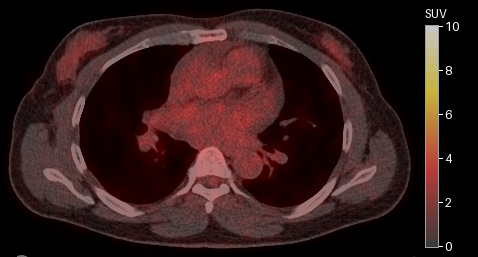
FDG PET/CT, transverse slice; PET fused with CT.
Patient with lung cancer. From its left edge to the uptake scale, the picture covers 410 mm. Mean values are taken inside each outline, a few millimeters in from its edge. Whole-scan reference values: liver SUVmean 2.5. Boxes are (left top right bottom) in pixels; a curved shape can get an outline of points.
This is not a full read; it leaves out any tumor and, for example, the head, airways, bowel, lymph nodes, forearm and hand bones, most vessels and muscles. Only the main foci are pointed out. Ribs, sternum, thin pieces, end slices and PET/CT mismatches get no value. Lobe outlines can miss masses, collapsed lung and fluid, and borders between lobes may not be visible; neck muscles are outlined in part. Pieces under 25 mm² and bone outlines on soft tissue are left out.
Chest.
The left lower lobe is at (244 150 335 206), SUVmean about 0.7, well below the liver. The right lower lobe is at (82 141 197 203), SUVmean about 0.7, well below the liver. Right middle lobe (81 70 169 146): SUVmean about 0.6, well below the liver. Left upper lobe, (259 46 343 162), SUVmean about 0.6, well below the liver. Right upper lobe (99 46 189 80): SUVmean about 0.5, well below the liver. Left atrium (182 106 240 140): SUVmean about 2.3, similar to the liver. Right atrium: (172 61 189 86). The aorta is at (188 66 226 97) and (233 150 261 179), SUVmean about 2.3, similar to the liver. Junction of the right ventricular outflow tract and the main pulmonary artery (224 47 260 83): SUVmean about 2.1, below the liver. The pulmonary artery is at (278 155 284 160). Left deep back muscles (215 197 258 226): SUVmean about 1.0. Right deep back muscles, (167 195 204 226), SUVmean about 0.9. Left scapula at outline 373,166 375,171 370,178 337,194 333,193 360,171. The right scapula is at outline 47,168 57,170 78,193 89,197 93,202 89,203 78,197 62,182 47,178 44,174 44,170. Sternum: (193 29 226 43). Vertebrae (parts of two levels) (193 147 229 177) and (193 186 229 199) and (205 201 212 211): SUVmean about 2.0. Right ribs: (102 40 147 71) and (73 98 83 126) and (71 144 86 174) and (179 179 193 193) and outline 98,189 143,213 135,216 119,213 99,197. The left ribs are at (273 37 297 51) and (322 66 341 94) and (342 123 351 153) and (230 178 241 193) and outline 333,180 334,185 329,193 314,208 300,216 285,217 292,214 296,207 314,197.